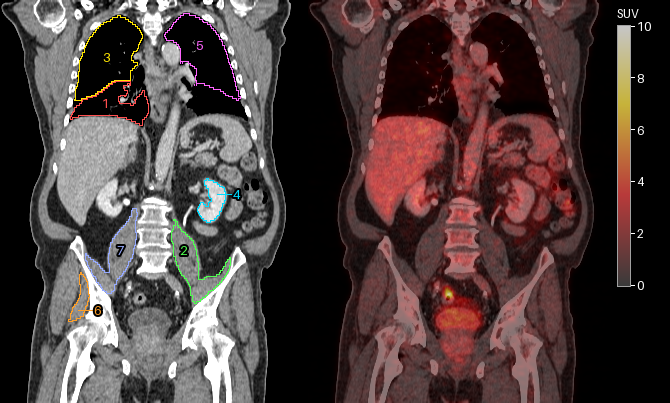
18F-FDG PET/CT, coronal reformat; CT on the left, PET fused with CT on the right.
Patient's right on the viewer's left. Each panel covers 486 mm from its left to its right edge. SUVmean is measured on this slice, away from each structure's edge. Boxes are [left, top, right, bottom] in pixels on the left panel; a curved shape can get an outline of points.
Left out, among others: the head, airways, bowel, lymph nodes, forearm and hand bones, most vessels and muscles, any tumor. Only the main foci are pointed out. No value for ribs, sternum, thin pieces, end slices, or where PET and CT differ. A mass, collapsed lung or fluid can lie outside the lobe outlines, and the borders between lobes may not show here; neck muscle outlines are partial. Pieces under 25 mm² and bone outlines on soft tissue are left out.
The plane lies in the back part of the trunk.
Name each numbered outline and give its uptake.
1: right lower lobe, SUVmean 0.6
2: left iliopsoas, SUVmean 0.8
3: right upper lobe, SUVmean 0.6
4: left kidney, SUVmean 2.0
5: left upper lobe, SUVmean 0.5
6: right gluteus minimus, SUVmean 0.8
7: right iliopsoas, SUVmean 0.8
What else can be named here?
Left adrenal gland: [179, 156, 194, 166]
Right adrenal gland: [122, 146, 135, 168]
Urinary bladder: [128, 309, 170, 329]; peak SUV 4.8 in this picture
Right kidney: [96, 178, 121, 216]; SUVmean 2.6
Liver: [57, 116, 136, 226]; SUVmean 3.1
Left lower lobe: [187, 84, 246, 119] and [190, 66, 195, 76]; SUVmean 0.3
Right middle lobe: [73, 101, 80, 106]
Pancreas: [194, 154, 216, 166]; SUVmean 2.0
Spleen: [180, 114, 251, 160]; SUVmean 2.0
Aorta: [155, 107, 178, 181] and [161, 43, 179, 65]; SUVmean 2.2
Left iliac vein: [164, 272, 182, 293]; SUVmean 1.6
Inferior vena cava: [131, 137, 137, 145]
Portal and splenic vein: [190, 141, 210, 155]
Pulmonary artery: [176, 66, 193, 78]
Left gluteus medius: [232, 264, 252, 327]; SUVmean 1.1
Right gluteus medius: [49, 251, 77, 323]; SUVmean 0.9
Left gluteus minimus: [218, 285, 233, 329]; SUVmean 0.8
Left ilium and acetabulum: outline 236,247 240,249 244,261 229,277 219,294 219,301 214,313 217,321 216,325 202,325 194,331 190,331 188,338 193,337 195,344 193,348 189,346 182,348 182,337 192,309 225,278 230,269; SUVmean 1.4
Left inferior pubic (ischiopubic) ramus and ischium: [168, 362, 175, 378]
Right ilium and acetabulum: outline 76,236 79,236 81,240 83,258 91,275 109,298 109,310 116,328 116,346 111,342 104,342 104,337 108,330 106,331 99,321 86,318 90,306 88,281 81,262 73,249 70,248 70,244; SUVmean 1.4
Right ischium: [122, 360, 128, 374]
Left clavicle: [203, 0, 211, 5]
Right clavicle: [81, 0, 92, 10]; SUVmean 0.8
Left femur: [192, 324, 233, 402]; SUVmean 1.1
Right femur: [60, 319, 106, 402]; SUVmean 1.0
Left humerus: [230, 0, 256, 12]; SUVmean 0.6
Right humerus: [34, 0, 64, 27]; SUVmean 0.6
Left scapula: [234, 9, 245, 16] and [217, 0, 222, 8] and [254, 82, 255, 91]
Right scapula: [51, 19, 65, 33] and [74, 9, 81, 18]; SUVmean 1.0
Vertebrae (parts of 8 levels): [138, 0, 146, 3] and [157, 0, 166, 3] and [129, 0, 146, 10] and [159, 0, 175, 10] and [145, 13, 160, 16] and [143, 17, 160, 31] and [147, 32, 158, 38] and [145, 197, 164, 203] and [138, 204, 168, 224] and [137, 229, 169, 246] and [137, 251, 170, 273]; SUVmean 2.2
Right ribs: [117, 4, 127, 10] and [90, 22, 99, 29] and [79, 43, 83, 50] and [73, 58, 78, 66] and [71, 71, 76, 80] and [68, 84, 74, 93] and [67, 97, 71, 108] and [63, 114, 67, 126] and [61, 141, 64, 149] and [53, 163, 55, 173]
Left ribs: [203, 15, 213, 21] and [162, 17, 167, 21] and [220, 34, 226, 40] and [228, 47, 233, 55] and [231, 60, 236, 68] and [237, 75, 241, 83] and [241, 88, 244, 98] and [245, 107, 250, 117] and [251, 129, 255, 140] and [260, 157, 263, 166]
Increased uptake in or close to the urinary bladder lies at [136, 321, 145, 325], [138, 309, 149, 314] and [147, 315, 157, 320]; brightest of these: peak SUV 4.8 in this picture.
There is increased uptake outside the named organs at [136, 287, 144, 299] (peak SUV 8.7 in this picture).